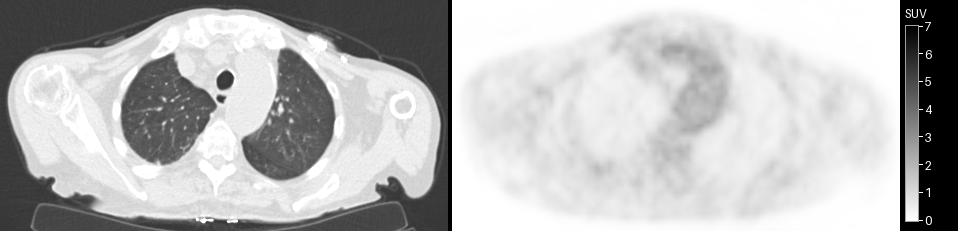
[18F]FDG PET/CT, axial slice (lung window); CT on the left, PET in inverted gray scale on the right.
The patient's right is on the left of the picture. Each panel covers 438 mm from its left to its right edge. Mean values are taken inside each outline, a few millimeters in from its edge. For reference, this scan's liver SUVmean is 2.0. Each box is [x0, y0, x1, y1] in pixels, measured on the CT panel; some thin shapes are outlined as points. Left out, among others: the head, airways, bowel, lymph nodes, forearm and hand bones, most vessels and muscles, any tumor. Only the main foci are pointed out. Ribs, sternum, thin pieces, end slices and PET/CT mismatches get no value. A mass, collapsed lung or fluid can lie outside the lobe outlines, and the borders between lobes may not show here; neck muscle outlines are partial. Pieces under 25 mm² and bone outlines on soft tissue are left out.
Thoracic level.
Outlined structures:
Left lower lobe: [241, 137, 300, 179]; SUVmean 0.5, well below the liver
Left upper lobe: [245, 48, 334, 173]; SUVmean 0.5, well below the liver
Right upper lobe: [121, 54, 215, 164]; SUVmean 0.5, well below the liver
Aorta: [227, 54, 275, 135]; SUVmean 2.0, similar to the liver
Left deep back muscles: [221, 176, 251, 196]; SUVmean 1.1
Right deep back muscles: [178, 173, 211, 195]; SUVmean 0.9
Left clavicle: [239, 29, 255, 46]
Right clavicle: [180, 18, 208, 46]; SUVmean 1.2
Left humerus: [390, 90, 415, 118]; SUVmean 0.4
Right humerus: [24, 65, 71, 113]; SUVmean 0.6
Left scapula: outline 333,174 338,177 336,189 323,198 309,199 297,211 294,208 295,202 317,192
Right scapula: outline 75,95 112,164 137,191 145,193 144,198 133,193 110,163 101,154 91,151 63,121 60,113; SUVmean 0.9
Sternum: [202, 16, 250, 35]
Vertebrae (parts of two levels): [204, 120, 234, 139] and [204, 139, 234, 159] and outline 202,160 206,160 215,171 220,171 222,166 228,165 235,168 234,172 221,179 215,192 212,179 199,167; SUVmean 1.7
Right ribs: [152, 34, 177, 58] and [121, 68, 137, 89] and [113, 103, 120, 119] and [115, 139, 126, 155] and [133, 166, 158, 178]
Left ribs: [267, 28, 284, 49] and [302, 53, 317, 67] and [327, 82, 337, 98] and [335, 117, 341, 136] and [307, 159, 326, 178]